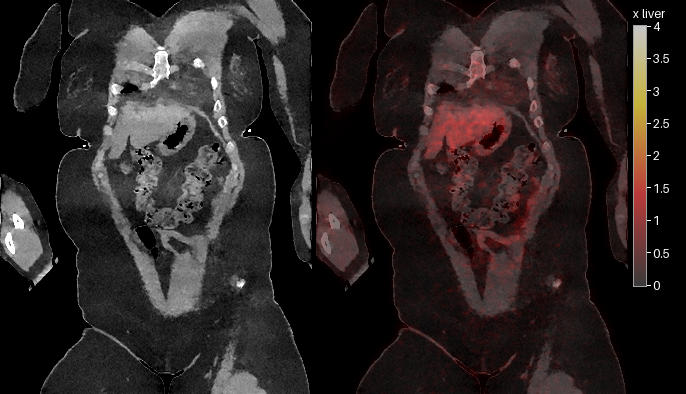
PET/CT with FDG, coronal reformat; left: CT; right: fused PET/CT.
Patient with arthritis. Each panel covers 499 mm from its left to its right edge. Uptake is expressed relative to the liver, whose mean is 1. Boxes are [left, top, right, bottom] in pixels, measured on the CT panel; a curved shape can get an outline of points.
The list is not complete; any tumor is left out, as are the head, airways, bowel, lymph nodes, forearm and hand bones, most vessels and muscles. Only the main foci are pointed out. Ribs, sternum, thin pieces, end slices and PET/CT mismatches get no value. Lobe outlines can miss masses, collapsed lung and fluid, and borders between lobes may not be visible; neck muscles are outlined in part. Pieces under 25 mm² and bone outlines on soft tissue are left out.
The plane lies in the front part of the trunk.
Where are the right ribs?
At [112, 84, 116, 93] and [108, 106, 114, 115].
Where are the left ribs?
At [194, 59, 203, 67] and [211, 78, 215, 89] and [214, 101, 219, 110] and [218, 116, 225, 127].
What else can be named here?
Right middle lobe: [121, 85, 135, 90]
Left ilium: [238, 279, 244, 287]
Sternum: [151, 46, 168, 87]
Stomach: [159, 114, 195, 154]; mean uptake 0.6 times the liver's
Liver: [108, 99, 188, 158]; mean uptake on this slice 1.0 times the whole liver's mean